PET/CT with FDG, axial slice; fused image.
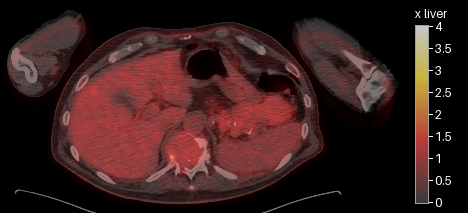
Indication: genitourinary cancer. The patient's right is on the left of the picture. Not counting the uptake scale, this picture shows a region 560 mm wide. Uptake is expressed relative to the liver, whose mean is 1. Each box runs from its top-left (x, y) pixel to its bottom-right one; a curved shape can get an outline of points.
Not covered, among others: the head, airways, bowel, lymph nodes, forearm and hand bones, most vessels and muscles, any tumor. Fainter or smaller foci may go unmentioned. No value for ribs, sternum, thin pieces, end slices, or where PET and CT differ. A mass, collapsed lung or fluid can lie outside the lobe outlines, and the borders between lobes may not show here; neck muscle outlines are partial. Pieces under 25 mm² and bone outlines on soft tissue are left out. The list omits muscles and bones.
Abdominal level.
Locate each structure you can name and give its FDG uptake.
Liver (70, 50) to (194, 178): mean uptake on this slice 1.0 times the whole liver's mean. Spleen (218, 123) to (299, 170): mean uptake 0.8 times the liver's. Stomach (185, 48) to (261, 114): mean uptake 0.4 times the liver's. Aorta (183, 115) to (203, 134): mean uptake 0.8 times the liver's. Inferior vena cava: (161, 119) to (174, 130). Portal and splenic vein (140, 88) to (161, 117): mean uptake 1.0 times the liver's.